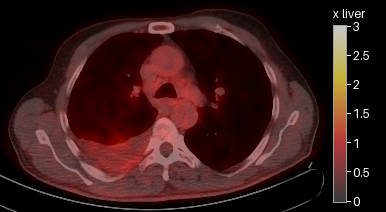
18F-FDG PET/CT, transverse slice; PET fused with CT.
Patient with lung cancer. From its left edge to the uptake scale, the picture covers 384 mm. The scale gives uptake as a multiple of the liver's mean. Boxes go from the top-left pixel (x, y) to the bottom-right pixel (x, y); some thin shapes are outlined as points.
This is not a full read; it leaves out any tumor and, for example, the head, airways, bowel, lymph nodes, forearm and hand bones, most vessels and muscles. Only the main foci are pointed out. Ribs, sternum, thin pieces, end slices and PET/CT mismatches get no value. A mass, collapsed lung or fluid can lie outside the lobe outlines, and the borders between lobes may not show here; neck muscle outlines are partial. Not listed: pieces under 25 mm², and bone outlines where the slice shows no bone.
The slice passes through the chest.
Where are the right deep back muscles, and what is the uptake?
At (136, 165) to (161, 186); mean uptake 0.4 times the liver's.
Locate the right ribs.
At (67, 62) to (83, 92) and (61, 113) to (67, 131) and (67, 140) to (77, 155) and (144, 142) to (151, 154) and (81, 164) to (116, 181).
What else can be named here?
Right scapula: outline (38, 130) (42, 130) (46, 134) (57, 158) (64, 165) (76, 170) (90, 181) (90, 184) (86, 183) (76, 172) (65, 167) (56, 159) (50, 146) (39, 141) (36, 134)
Left lower lobe: (185, 109) to (262, 170); mean uptake 0.2 times the liver's
Aorta: (151, 46) to (182, 75) and (171, 103) to (198, 129); mean uptake 0.8 times the liver's
Left upper lobe: (172, 30) to (272, 131); mean uptake 0.2 times the liver's
Left deep back muscles: (170, 163) to (196, 182); mean uptake 0.4 times the liver's
Left scapula: outline (294, 111) (296, 111) (298, 115) (293, 123) (283, 129) (277, 146) (261, 162) (256, 163) (263, 154) (269, 152) (276, 145) (280, 131)
Right upper lobe: (67, 34) to (162, 139); mean uptake 0.4 times the liver's
Vertebrae (parts of two levels): outline (158, 122) (168, 134) (172, 132) (176, 136) (177, 148) (191, 159) (192, 167) (179, 159) (165, 164) (152, 162) (144, 168) (140, 167) (154, 150) (153, 128) and (172, 123) to (177, 135) and (163, 164) to (167, 179)
Left ribs: (215, 25) to (240, 42) and (264, 63) to (276, 83) and (272, 98) to (278, 118) and outline (267, 135) (268, 138) (263, 148) (253, 161) (244, 168) (242, 169) (240, 168) (237, 172) (233, 173) (239, 168) (241, 167) (242, 168) (245, 165) (247, 158) (255, 150) (263, 138) and (179, 138) to (201, 166)
Right lower lobe: (78, 131) to (127, 144)
Sternum: (149, 22) to (173, 33)